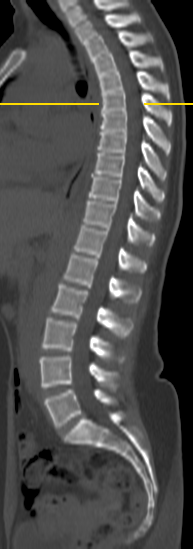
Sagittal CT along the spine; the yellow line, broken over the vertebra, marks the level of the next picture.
The line crosses the T6 vertebral body.
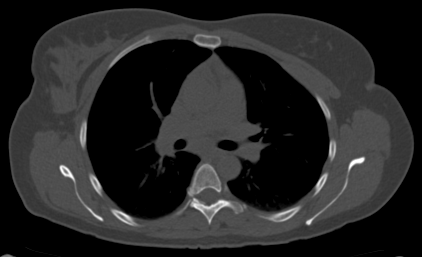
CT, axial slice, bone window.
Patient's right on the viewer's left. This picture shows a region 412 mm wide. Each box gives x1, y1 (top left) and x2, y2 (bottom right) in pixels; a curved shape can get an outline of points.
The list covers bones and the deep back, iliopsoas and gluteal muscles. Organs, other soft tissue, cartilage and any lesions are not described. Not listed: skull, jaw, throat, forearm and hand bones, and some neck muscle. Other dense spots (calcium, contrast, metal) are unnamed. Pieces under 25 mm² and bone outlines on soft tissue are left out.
| Structure | Location |
|---|---|
| T6 vertebra | x1=191 y1=164 x2=221 y2=194 and x1=191 y1=199 x2=243 y2=221 |
| left 3rd rib | x1=318 y1=96 x2=329 y2=118 |
| left 4th rib | x1=328 y1=141 x2=335 y2=160 |
| left 5th rib | x1=313 y1=173 x2=326 y2=195 |
| left 6th rib | x1=261 y1=207 x2=300 y2=221 and x1=237 y1=203 x2=248 y2=210 and x1=224 y1=187 x2=229 y2=195 |
| right 3rd rib | x1=107 y1=36 x2=150 y2=69 |
| right 4th rib | x1=81 y1=121 x2=86 y2=148 |
| right 5th rib | x1=90 y1=175 x2=101 y2=195 |
| right 6th rib | x1=111 y1=210 x2=138 y2=226 |
| right 7th rib | x1=175 y1=191 x2=192 y2=215 |
| sternum | x1=193 y1=33 x2=220 y2=47 |
| left scapula | outline 362,156 364,160 350,170 343,191 307,224 306,221 330,202 341,190 351,160 |
| right scapula | x1=59 y1=165 x2=102 y2=220 |
| left deep back muscles | x1=214 y1=210 x2=244 y2=229 |
| right deep back muscles | x1=174 y1=212 x2=206 y2=232 |